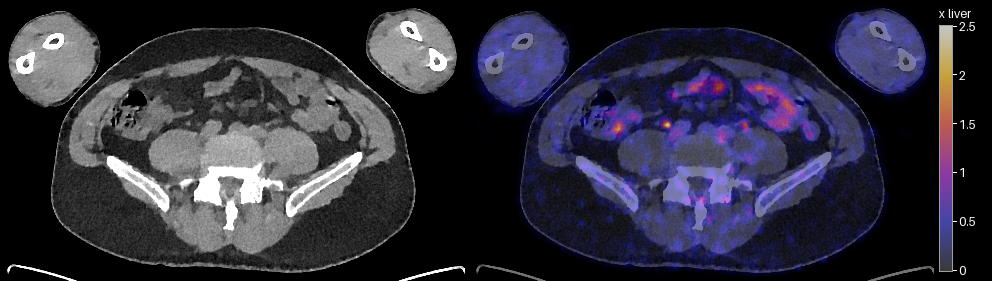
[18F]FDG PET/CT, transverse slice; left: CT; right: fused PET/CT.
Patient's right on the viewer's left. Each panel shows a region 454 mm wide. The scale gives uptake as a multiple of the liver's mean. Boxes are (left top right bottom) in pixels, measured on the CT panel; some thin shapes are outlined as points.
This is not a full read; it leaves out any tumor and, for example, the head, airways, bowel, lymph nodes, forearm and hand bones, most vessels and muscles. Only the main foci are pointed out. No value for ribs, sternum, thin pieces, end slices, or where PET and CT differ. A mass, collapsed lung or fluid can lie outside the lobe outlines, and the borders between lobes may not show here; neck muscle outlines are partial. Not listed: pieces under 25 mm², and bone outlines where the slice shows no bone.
Level of the iliac crests.
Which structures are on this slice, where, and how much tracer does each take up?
On this slice:
- Left common iliac artery: (250 126 267 137)
- Right common iliac artery: (205 119 221 131)
- Left common iliac vein: (228 123 252 135)
- Right common iliac vein: (200 129 215 140)
- Left deep back muscles: (237 203 285 249); mean uptake 0.3 times the liver's
- Right deep back muscles: (171 196 222 246); mean uptake 0.2 times the liver's
- Left gluteus medius: outline 343,179 350,179 349,186 336,199 318,208 307,211 303,209 314,196; mean uptake 0.2 times the liver's
- Right gluteus medius: (119 179 152 205)
- Left psoas: (265 130 315 174); mean uptake 0.3 times the liver's
- Right psoas: (149 130 199 172); mean uptake 0.2 times the liver's
- Left ilium: outline 357,151 363,151 363,157 356,167 310,196 287,219 284,208 290,195 336,168; mean uptake 0.5 times the liver's
- Right ilium: outline 106,154 113,155 128,168 160,186 170,200 168,213 163,213 136,183 115,173 106,164; mean uptake 0.4 times the liver's
- Vertebrae (parts of two levels): (178 157 282 200) and (201 191 217 202) and (241 192 254 202) and (224 203 237 228); mean uptake 0.4 times the liver's